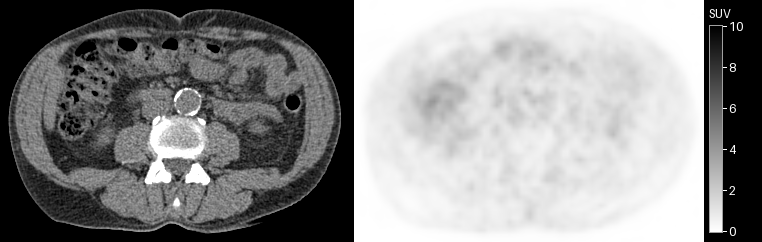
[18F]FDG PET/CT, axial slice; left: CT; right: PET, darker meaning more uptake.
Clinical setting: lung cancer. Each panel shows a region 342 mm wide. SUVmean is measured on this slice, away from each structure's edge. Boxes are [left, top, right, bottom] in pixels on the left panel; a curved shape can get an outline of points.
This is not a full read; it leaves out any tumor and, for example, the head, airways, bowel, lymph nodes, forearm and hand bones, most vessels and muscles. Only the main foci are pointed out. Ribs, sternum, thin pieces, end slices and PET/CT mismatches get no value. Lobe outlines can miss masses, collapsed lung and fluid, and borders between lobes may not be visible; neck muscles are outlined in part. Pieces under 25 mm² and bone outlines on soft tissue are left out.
Abdomen.
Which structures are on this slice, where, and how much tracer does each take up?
Outlined structures:
Left kidney: [251, 122, 266, 133]
Right kidney: [99, 129, 110, 144]
Liver: [43, 66, 66, 128]; SUVmean 1.4
Aorta: [174, 88, 199, 113]; SUVmean 1.8
Inferior vena cava: [142, 100, 169, 118]; SUVmean 1.6
Left deep back muscles: [184, 177, 247, 219]; SUVmean 0.8
Right deep back muscles: [104, 175, 170, 221]; SUVmean 0.8
Left psoas: [210, 123, 238, 164]; SUVmean 0.9
Right psoas: [114, 123, 147, 159]; SUVmean 1.1
Vertebrae (parts of two levels): outline 156,117 159,117 156,125 162,119 181,122 164,135 161,140 164,145 195,148 203,142 203,150 195,158 165,156 161,159 163,168 155,172 153,181 145,182 151,162 157,158 150,144 and [197, 119, 204, 124] and [191, 162, 209, 184] and [156, 169, 170, 181] and [187, 172, 198, 182]